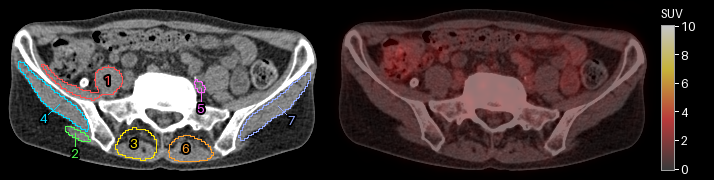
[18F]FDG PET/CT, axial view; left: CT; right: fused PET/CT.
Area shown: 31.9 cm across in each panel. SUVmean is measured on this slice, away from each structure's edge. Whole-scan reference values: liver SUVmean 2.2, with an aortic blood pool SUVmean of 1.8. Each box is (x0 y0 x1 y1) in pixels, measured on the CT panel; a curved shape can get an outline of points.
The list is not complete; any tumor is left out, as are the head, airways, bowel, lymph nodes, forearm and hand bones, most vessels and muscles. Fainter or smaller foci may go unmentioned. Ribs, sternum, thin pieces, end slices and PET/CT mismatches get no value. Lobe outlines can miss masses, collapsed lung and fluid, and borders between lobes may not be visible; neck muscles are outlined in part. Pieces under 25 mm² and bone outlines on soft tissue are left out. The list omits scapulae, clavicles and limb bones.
The slice passes through the pelvis.
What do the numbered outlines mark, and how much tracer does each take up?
1: right iliopsoas muscle, mean SUV 1.0
2: right gluteus maximus
3: right paraspinal muscles, mean SUV 0.7
4: right gluteus medius, mean SUV 0.8
5: left iliac vein
6: left paraspinal muscles, mean SUV 0.7
7: left gluteus medius, mean SUV 0.7
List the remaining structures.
Left iliac artery: (195 76 202 80)
Right iliac artery: (123 70 133 78)
Right iliac vein: (122 78 131 88)
Left iliopsoas muscle: outline 288,65 282,80 268,94 239,108 231,106 228,98 212,94 203,83 203,75 211,67 221,67 227,72 228,95 239,98 274,84; mean SUV 0.9
Left pelvic bone: outline 301,38 311,48 314,57 311,65 291,85 243,120 238,127 234,149 222,156 215,144 235,112 260,103 281,86 292,71 296,44; mean SUV 0.8
Right pelvic bone: outline 21,29 28,31 34,59 43,73 73,97 92,103 97,116 114,138 108,151 92,139 83,109 27,65 14,42; mean SUV 0.8
Sacrum: (98 84 228 133); mean SUV 1.2
Vertebra: (143 74 188 88)